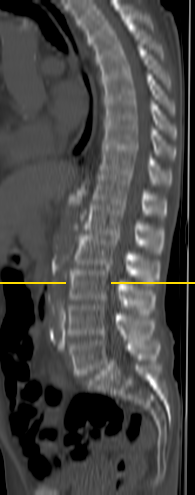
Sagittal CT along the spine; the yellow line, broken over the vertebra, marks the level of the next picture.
The line crosses the L3 vertebral body.
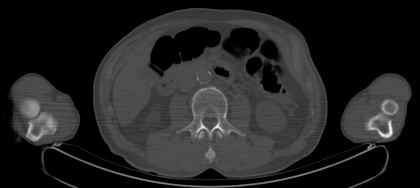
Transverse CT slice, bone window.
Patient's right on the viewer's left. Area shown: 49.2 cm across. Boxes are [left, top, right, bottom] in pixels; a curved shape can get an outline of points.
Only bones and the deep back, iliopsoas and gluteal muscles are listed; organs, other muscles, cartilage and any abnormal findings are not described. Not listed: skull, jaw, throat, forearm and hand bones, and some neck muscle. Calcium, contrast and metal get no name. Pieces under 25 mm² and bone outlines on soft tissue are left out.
| Structure | Location |
|---|---|
| part of L2 | [205, 148, 214, 159] and [198, 132, 203, 138] |
| L3 vertebra | [177, 88, 244, 138] |
| left deep back muscles | [216, 136, 267, 168] |
| right deep back muscles | [149, 136, 204, 170] |
| left psoas | [231, 94, 248, 127] |
| right psoas | [169, 96, 187, 127] |